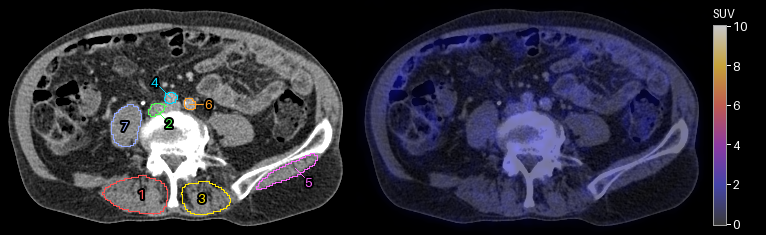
18F-FDG PET/CT, transverse slice; CT on the left, PET fused with CT on the right.
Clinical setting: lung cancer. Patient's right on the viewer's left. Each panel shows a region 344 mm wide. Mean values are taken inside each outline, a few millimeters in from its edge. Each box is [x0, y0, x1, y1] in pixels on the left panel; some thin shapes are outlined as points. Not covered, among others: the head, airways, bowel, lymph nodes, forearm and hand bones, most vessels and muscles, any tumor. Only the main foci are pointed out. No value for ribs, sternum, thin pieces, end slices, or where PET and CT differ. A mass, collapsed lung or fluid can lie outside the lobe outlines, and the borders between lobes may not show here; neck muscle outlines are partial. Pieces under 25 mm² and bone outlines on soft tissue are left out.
Lower abdomen, at the iliac crests.
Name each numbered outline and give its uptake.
1: right deep back muscles, SUVmean 0.7
2: right common iliac vein
3: left deep back muscles, SUVmean 0.6
4: right common iliac artery
5: left gluteus medius, SUVmean 0.6
6: left common iliac artery
7: right psoas, SUVmean 1.0
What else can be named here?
Left common iliac vein: [165, 103, 181, 111]
Left psoas: [210, 113, 250, 145]; SUVmean 0.8
Left ilium: outline 324,118 330,124 330,140 323,151 310,152 267,172 250,187 246,196 238,199 231,186 242,175 295,152; SUVmean 0.8
Vertebrae (parts of two levels): [142, 112, 195, 134] and outline 205,130 207,140 203,151 226,163 199,165 193,176 190,167 185,166 184,174 175,181 177,205 170,206 170,177 160,165 153,169 147,166 153,151 151,144 184,141 196,135 203,137 and [153, 167, 161, 174] and [184, 167, 189, 172]; SUVmean 1.3